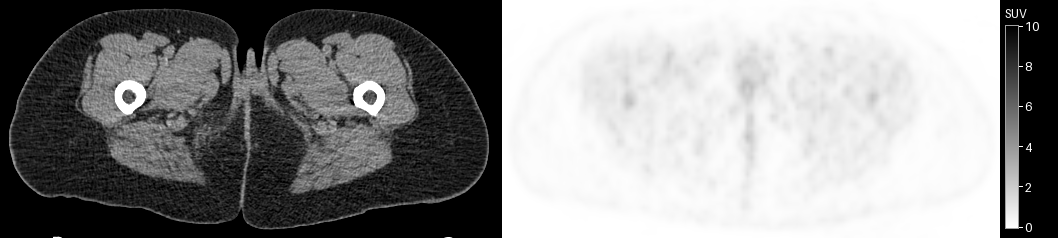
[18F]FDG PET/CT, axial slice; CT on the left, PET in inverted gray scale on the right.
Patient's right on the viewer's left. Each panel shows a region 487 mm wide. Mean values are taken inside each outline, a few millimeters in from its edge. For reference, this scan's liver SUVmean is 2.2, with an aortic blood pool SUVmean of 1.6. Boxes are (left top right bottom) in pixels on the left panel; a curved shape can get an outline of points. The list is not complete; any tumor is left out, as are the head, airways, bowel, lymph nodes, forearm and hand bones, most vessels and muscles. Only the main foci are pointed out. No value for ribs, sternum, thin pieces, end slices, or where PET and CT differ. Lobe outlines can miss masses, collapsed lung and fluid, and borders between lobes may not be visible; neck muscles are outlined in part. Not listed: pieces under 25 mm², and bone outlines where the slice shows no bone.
Level of the upper thighs, below the pelvic bones.
[{"structure": "left gluteus maximus", "location": "(301 125 388 188)", "uptake": "SUVmean about 0.6"}, {"structure": "right gluteus maximus", "location": "(112 124 192 177)", "uptake": "SUVmean about 0.6"}, {"structure": "left femur", "location": "(353 81 384 114)", "uptake": "SUVmean about 1.2"}, {"structure": "right femur", "location": "(115 80 145 114)", "uptake": "SUVmean about 1.3"}]